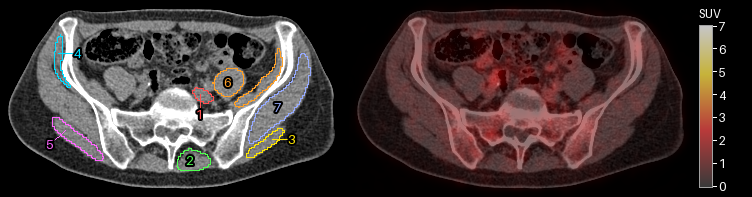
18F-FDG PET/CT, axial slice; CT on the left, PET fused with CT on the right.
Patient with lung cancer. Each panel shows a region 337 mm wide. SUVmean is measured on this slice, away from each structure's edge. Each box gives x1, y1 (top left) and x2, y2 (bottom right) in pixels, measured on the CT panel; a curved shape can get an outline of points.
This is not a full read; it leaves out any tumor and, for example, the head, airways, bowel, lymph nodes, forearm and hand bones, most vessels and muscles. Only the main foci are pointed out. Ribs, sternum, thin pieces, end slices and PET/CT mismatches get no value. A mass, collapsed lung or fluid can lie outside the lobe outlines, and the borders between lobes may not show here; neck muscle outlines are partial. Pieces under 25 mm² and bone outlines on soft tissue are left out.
The slice passes through the pelvis.
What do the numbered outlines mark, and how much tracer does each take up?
1: left iliac vein
2: left paraspinal muscles, mean SUV 0.5
3: left gluteus maximus, mean SUV 0.6
4: right gluteus minimus
5: right gluteus maximus, mean SUV 0.5
6: left psoas and iliacus, mean SUV 0.6
7: left gluteus medius, mean SUV 0.6
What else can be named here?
Left iliac artery: x1=204 y1=81 x2=213 y2=89
Right iliac artery: x1=138 y1=74 x2=148 y2=83
Right iliac vein: x1=135 y1=85 x2=147 y2=98
Right paraspinal muscles: x1=134 y1=148 x2=165 y2=170; mean SUV 0.6
Right gluteus medius: x1=38 y1=62 x2=97 y2=138; mean SUV 0.7
Right iliopsoas muscle: x1=74 y1=61 x2=134 y2=104; mean SUV 0.6
Left iliac bone: outline 278,21 294,25 290,73 257,105 248,119 242,155 223,169 218,166 214,155 221,136 231,126 235,114 256,102 280,75 283,57 280,37 275,29; mean SUV 1.2
Right iliac bone: outline 64,17 74,17 77,22 71,54 77,81 108,108 111,121 133,153 122,169 101,146 94,108 64,76 66,37 60,26; mean SUV 1.2
Sacrum: x1=111 y1=102 x2=231 y2=163; mean SUV 1.3
Vertebra: x1=171 y1=88 x2=188 y2=95